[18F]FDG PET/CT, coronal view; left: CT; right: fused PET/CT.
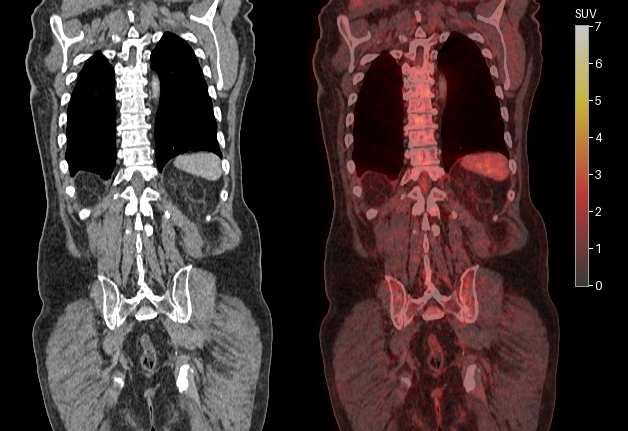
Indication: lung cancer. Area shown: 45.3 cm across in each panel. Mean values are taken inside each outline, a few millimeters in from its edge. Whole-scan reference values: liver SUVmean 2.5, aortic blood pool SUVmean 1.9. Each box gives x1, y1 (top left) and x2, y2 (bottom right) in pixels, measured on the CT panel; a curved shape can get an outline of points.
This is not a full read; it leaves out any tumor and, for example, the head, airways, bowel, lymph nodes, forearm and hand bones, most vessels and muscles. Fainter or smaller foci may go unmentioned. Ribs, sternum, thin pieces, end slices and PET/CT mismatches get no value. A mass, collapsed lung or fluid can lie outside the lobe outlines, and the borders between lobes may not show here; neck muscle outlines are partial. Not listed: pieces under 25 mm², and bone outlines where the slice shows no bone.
The plane lies in the back part of the trunk.
Left lower lobe x1=151 y1=34 x2=221 y2=171: SUVmean 0.4, well below the liver. The right lower lobe is at x1=66 y1=54 x2=115 y2=179, SUVmean 0.5, well below the liver. The spleen is at x1=174 y1=154 x2=221 y2=181, SUVmean 2.2, similar to the liver. Aorta at x1=151 y1=75 x2=159 y2=100. The left deep back muscles are at x1=143 y1=217 x2=182 y2=289 and x1=134 y1=6 x2=153 y2=35, SUVmean 1.0. The right deep back muscles are at x1=90 y1=202 x2=136 y2=293 and x1=107 y1=13 x2=129 y2=38, SUVmean 0.9. Left gluteus maximus, x1=201 y1=296 x2=258 y2=430, SUVmean 0.7. The right gluteus maximus is at x1=47 y1=298 x2=115 y2=430, SUVmean 0.7. Left gluteus medius x1=189 y1=268 x2=217 y2=316: SUVmean 0.8. Right gluteus medius: x1=89 y1=281 x2=100 y2=303. Left ilium, x1=172 y1=264 x2=191 y2=321, SUVmean 1.8. Left ischium x1=177 y1=364 x2=188 y2=391: SUVmean 1.1. Right ilium x1=98 y1=275 x2=119 y2=329: SUVmean 1.6. Right ischium: x1=115 y1=377 x2=122 y2=385. Sacrum, outline 142,285 143,287 145,285 153,296 162,296 167,292 171,303 175,305 175,319 170,318 166,312 160,310 144,295 126,313 121,323 116,325 116,319 118,318 116,309 120,306 122,296 126,300 134,298 and x1=135 y1=307 x2=156 y2=319, SUVmean 1.5. Left scapula outline 213,0 217,1 211,27 217,45 222,81 220,89 217,87 217,47 213,34 208,25 192,18 202,17 212,5: SUVmean 1.2. Right scapula outline 53,15 58,17 61,22 61,29 69,39 79,36 81,32 82,34 80,40 72,42 66,49 64,72 62,72 62,47 51,27 51,17: SUVmean 1.1. Vertebrae (parts of 16 levels) x1=128 y1=11 x2=133 y2=21 and x1=128 y1=28 x2=137 y2=36 and x1=122 y1=34 x2=150 y2=50 and x1=112 y1=36 x2=119 y2=42 and x1=135 y1=47 x2=142 y2=66 and x1=116 y1=49 x2=128 y2=59 and x1=120 y1=67 x2=143 y2=81 and x1=120 y1=84 x2=144 y2=96 and x1=120 y1=99 x2=145 y2=111 and x1=120 y1=114 x2=147 y2=128 and x1=121 y1=129 x2=148 y2=147 and x1=122 y1=148 x2=151 y2=166 and x1=124 y1=167 x2=151 y2=181 and x1=121 y1=187 x2=136 y2=213 and x1=140 y1=187 x2=158 y2=215 and x1=114 y1=193 x2=117 y2=198 and x1=146 y1=202 x2=151 y2=216 and x1=125 y1=204 x2=129 y2=215 and x1=165 y1=212 x2=168 y2=216 and x1=134 y1=214 x2=141 y2=228 and x1=148 y1=225 x2=151 y2=233 and x1=136 y1=234 x2=141 y2=252 and x1=137 y1=255 x2=141 y2=271 and x1=137 y1=270 x2=143 y2=284: SUVmean 2.0. Right ribs: x1=104 y1=51 x2=114 y2=57 and x1=73 y1=54 x2=90 y2=65 and x1=115 y1=64 x2=122 y2=76 and x1=66 y1=73 x2=75 y2=83 and x1=116 y1=77 x2=120 y2=89 and x1=116 y1=92 x2=119 y2=98 and x1=61 y1=94 x2=69 y2=104 and x1=59 y1=114 x2=66 y2=126 and x1=57 y1=135 x2=65 y2=147 and x1=118 y1=150 x2=121 y2=158 and x1=60 y1=161 x2=67 y2=173 and x1=114 y1=171 x2=122 y2=185 and x1=66 y1=187 x2=72 y2=196 and x1=79 y1=208 x2=88 y2=218. Left ribs: x1=152 y1=32 x2=161 y2=40 and x1=182 y1=34 x2=195 y2=42 and x1=195 y1=49 x2=204 y2=59 and x1=143 y1=51 x2=149 y2=59 and x1=143 y1=62 x2=146 y2=72 and x1=203 y1=66 x2=209 y2=76 and x1=209 y1=86 x2=215 y2=98 and x1=213 y1=107 x2=220 y2=121 and x1=217 y1=133 x2=223 y2=147 and x1=223 y1=159 x2=228 y2=173 and x1=153 y1=169 x2=156 y2=175 and x1=221 y1=191 x2=226 y2=200 and x1=207 y1=216 x2=209 y2=220.